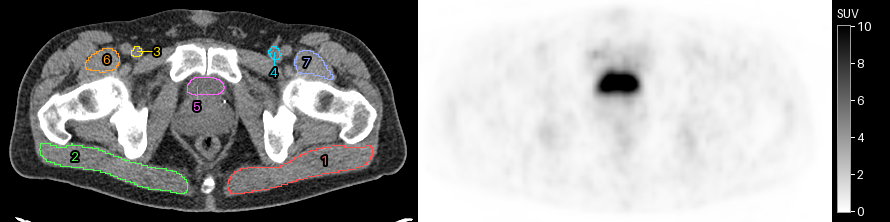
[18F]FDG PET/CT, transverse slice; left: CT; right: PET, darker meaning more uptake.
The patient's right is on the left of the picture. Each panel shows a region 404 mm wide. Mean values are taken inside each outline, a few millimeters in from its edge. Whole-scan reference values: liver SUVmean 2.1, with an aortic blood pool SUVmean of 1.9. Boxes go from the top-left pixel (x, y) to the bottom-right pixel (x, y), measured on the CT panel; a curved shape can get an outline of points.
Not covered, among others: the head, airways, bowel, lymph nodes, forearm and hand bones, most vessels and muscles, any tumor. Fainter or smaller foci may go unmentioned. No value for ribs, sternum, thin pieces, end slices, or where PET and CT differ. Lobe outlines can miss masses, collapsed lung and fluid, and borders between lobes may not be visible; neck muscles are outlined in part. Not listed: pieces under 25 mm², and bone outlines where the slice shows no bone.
The slice passes through the pelvis.
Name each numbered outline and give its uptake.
1: left gluteus maximus, mean SUV 0.6
2: right gluteus maximus, mean SUV 0.5
3: right femoral vein
4: left femoral vein
5: bladder, peak above the display maximum of SUV 10
6: right iliopsoas muscle, mean SUV 0.6
7: left iliopsoas muscle, mean SUV 0.8
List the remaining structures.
Left femoral artery: (282, 45) to (292, 55)
Right femoral artery: (120, 43) to (130, 53)
Left ischium: (263, 107) to (294, 163); mean SUV 1.1
Left pubis: (208, 47) to (240, 83); mean SUV 2.1
Right ischium: (114, 108) to (147, 158); mean SUV 1.3
Right pubis: (169, 44) to (205, 81); mean SUV 2.4
Coccyx or lowest sacrum: (201, 178) to (213, 192)
Left femur: (282, 76) to (375, 143); mean SUV 0.5
Right femur: (38, 75) to (128, 144); mean SUV 0.5